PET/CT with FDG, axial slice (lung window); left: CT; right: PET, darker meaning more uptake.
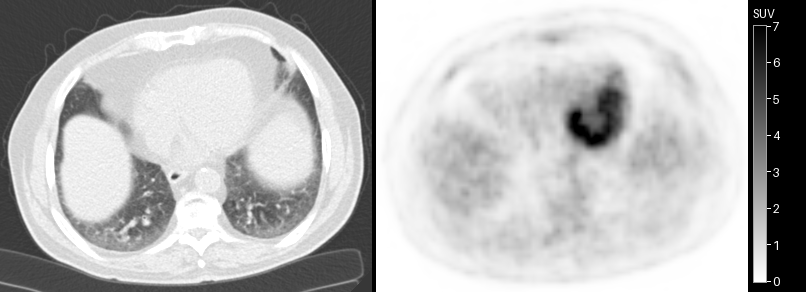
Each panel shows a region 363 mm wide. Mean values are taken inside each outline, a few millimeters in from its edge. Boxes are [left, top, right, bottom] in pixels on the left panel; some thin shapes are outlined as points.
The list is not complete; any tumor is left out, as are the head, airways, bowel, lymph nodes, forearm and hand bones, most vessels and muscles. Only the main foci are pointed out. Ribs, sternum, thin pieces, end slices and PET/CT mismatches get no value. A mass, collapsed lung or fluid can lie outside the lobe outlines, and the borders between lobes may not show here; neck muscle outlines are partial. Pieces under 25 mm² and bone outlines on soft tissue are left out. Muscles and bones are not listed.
Lower chest and upper abdomen.
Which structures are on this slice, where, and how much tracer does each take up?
The liver is at [62, 119, 126, 216], SUVmean about 2.0. The left lower lobe is at [222, 102, 322, 238], SUVmean about 1.0. Right lower lobe outline 59,131 63,131 60,182 64,204 81,219 105,219 127,198 130,152 160,166 175,204 165,231 154,242 138,250 113,251 98,247 79,235 62,210 56,187 55,152: SUVmean about 0.9. Right middle lobe [59, 79, 131, 141]: SUVmean about 0.3. Left upper lobe: [272, 48, 312, 105]. Spleen, [255, 115, 306, 178], SUVmean about 2.0. Myocardium, outline 230,60 241,63 251,75 254,111 248,128 237,142 229,147 215,148 210,143 229,128 238,110 242,88 238,72 226,74 195,111 191,131 182,121 182,112 198,89, SUVmean about 3.7. The left atrium is at [178, 135, 205, 161]. The right atrium is at [132, 92, 178, 151], SUVmean about 1.5. The left ventricle is at [192, 72, 241, 144], SUVmean about 5.2. Right ventricle, [149, 59, 228, 116], SUVmean about 1.6. The aorta is at [195, 168, 221, 191], SUVmean about 1.4.